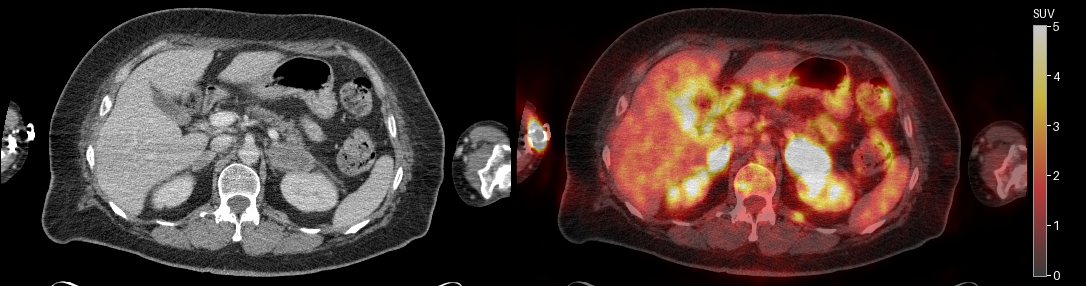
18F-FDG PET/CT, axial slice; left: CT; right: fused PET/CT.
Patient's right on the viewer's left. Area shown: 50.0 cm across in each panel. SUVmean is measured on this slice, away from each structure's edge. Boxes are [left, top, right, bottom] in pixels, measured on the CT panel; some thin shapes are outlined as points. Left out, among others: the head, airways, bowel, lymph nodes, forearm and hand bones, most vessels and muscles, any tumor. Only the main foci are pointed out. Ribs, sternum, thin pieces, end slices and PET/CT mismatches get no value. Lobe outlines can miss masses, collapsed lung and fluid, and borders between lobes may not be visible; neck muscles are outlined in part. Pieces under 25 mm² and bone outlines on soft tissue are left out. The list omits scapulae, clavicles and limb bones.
Abdominal level.
| Structure | Location | Uptake |
|---|---|---|
| left adrenal gland | [268, 149, 277, 167] | - |
| right adrenal gland | [192, 151, 216, 170] | - |
| gallbladder | [154, 91, 187, 122] | no mean, as the focus overlaps it |
| left kidney | [280, 172, 337, 211] | SUVmean about 4.2, well above the liver |
| right kidney | [152, 175, 193, 208] | no mean, as the focus overlaps it |
| liver | [95, 49, 213, 214] and [220, 51, 285, 82] | SUVmean about 2.0 |
| pancreas | outline 249,106 268,109 280,115 284,122 293,123 303,147 313,157 313,167 303,168 300,164 306,161 306,157 299,148 280,147 278,145 288,144 283,134 270,122 246,110 | SUVmean about 1.9, similar to the liver |
| spleen | [332, 155, 393, 228] | SUVmean about 2.1, similar to the liver |
| stomach | [249, 55, 336, 117] | SUVmean about 1.7; within 1 cm of its outline or inside it: peak over SUV 5, where the scale ends |
| aorta | [238, 143, 259, 164] | SUVmean about 1.6, below the liver |
| inferior vena cava | [211, 134, 231, 151] | - |
| portal and splenic vein | [209, 112, 234, 127] and [268, 129, 279, 139] | SUVmean about 1.9, similar to the liver |
| left deep back muscles | [244, 220, 311, 253] | SUVmean about 0.8 |
| right deep back muscles | [157, 220, 230, 247] | SUVmean about 0.7 |
| vertebrae (parts of two levels) | [215, 163, 259, 224] and [224, 214, 236, 221] and [241, 214, 251, 221] and [232, 225, 240, 241] | SUVmean about 2.8 |
| right ribs | [100, 95, 110, 114] and [87, 146, 93, 167] and [111, 203, 125, 217] and [157, 222, 173, 225] | - |
| left ribs | [389, 115, 394, 136] and [394, 168, 402, 188] and [346, 220, 368, 233] and [301, 228, 319, 233] | - |
On PET there is increased uptake at [269, 137, 313, 198] and [313, 183, 326, 201], in or next to the left kidney (brightest of these: peak over SUV 5, where the scale ends). On PET there is increased uptake at [153, 187, 161, 197], in or next to the right kidney (peak over SUV 5, where the scale ends).
A focus of increased uptake lies at the level of the abdomen, 21 cm right of the midline, at [12, 120, 30, 149]; peak over SUV 5, where the scale ends. Focal uptake over the right kidney, at [169, 143, 213, 197]: peak over SUV 5, where the scale ends. A focus of increased uptake lies at the edge of the gallbladder, at [157, 81, 180, 135]; peak over SUV 5, where the scale ends.
There is increased uptake outside the named organs at [367, 91, 373, 96] (peak SUV 4.6 in this picture). Uptake is also increased at [187, 120, 195, 136] and [193, 105, 204, 116] (highest among them: peak SUV 4.9 in this picture).